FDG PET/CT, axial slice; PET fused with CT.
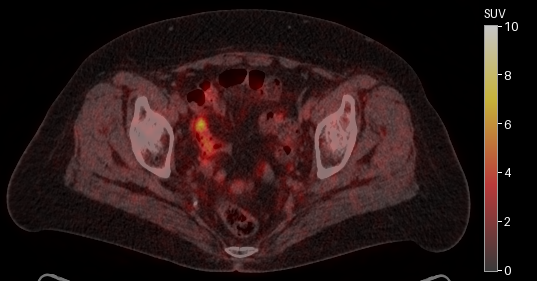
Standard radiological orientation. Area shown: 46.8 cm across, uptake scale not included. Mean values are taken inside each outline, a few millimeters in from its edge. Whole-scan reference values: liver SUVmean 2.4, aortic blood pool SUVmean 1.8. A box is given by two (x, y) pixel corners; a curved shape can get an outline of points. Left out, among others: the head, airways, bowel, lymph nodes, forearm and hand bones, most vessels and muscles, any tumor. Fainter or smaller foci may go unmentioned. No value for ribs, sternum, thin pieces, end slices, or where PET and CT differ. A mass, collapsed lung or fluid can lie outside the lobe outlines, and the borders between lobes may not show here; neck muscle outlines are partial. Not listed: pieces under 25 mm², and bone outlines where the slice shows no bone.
Pelvic level.
[{"structure": "left external iliac artery", "location": "(308, 98)-(316, 105)"}, {"structure": "right external iliac artery", "location": "(171, 94)-(179, 102)"}, {"structure": "left external iliac vein", "location": "(300, 103)-(310, 119)"}, {"structure": "right external iliac vein", "location": "(177, 100)-(187, 113)"}, {"structure": "left gluteus maximus", "location": "outline (403, 172) (410, 174) (413, 183) (413, 191) (405, 199) (352, 214) (287, 248) (275, 246) (277, 238) (312, 207) (348, 190)", "uptake": "SUVmean 0.7"}, {"structure": "right gluteus maximus", "location": "outline (78, 163) (97, 180) (178, 210) (207, 232) (213, 241) (213, 251) (206, 253) (161, 226) (78, 191) (71, 182) (72, 167)", "uptake": "SUVmean 0.8"}, {"structure": "left gluteus medius", "location": "(357, 100)-(408, 180)", "uptake": "SUVmean 1.1"}, {"structure": "right gluteus medius", "location": "(75, 100)-(117, 177)", "uptake": "SUVmean 1.0"}, {"structure": "left gluteus minimus", "location": "outline (368, 97) (378, 101) (378, 133) (355, 169) (345, 173) (362, 133)", "uptake": "SUVmean 1.0"}, {"structure": "right gluteus minimus", "location": "(106, 100)-(137, 166)", "uptake": "SUVmean 1.0"}, {"structure": "left iliopsoas", "location": "outline (352, 78) (362, 78) (365, 85) (345, 94) (333, 111) (314, 119) (312, 107) (315, 101)", "uptake": "SUVmean 1.2"}, {"structure": "right iliopsoas", "location": "(129, 78)-(174, 119)", "uptake": "SUVmean 1.2"}, {"structure": "left ilium and acetabulum", "location": "(314, 95)-(356, 179)", "uptake": "SUVmean 1.3"}, {"structure": "right ilium and acetabulum", "location": "(129, 97)-(173, 177)", "uptake": "SUVmean 1.1"}, {"structure": "sacrum", "location": "(226, 247)-(256, 257)"}]
There is also increased uptake at (195, 117)-(205, 132) and (202, 138)-(211, 152) (highest among them: peak SUV 7.1 in this picture).